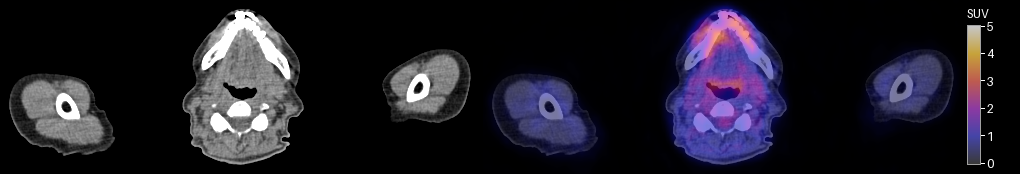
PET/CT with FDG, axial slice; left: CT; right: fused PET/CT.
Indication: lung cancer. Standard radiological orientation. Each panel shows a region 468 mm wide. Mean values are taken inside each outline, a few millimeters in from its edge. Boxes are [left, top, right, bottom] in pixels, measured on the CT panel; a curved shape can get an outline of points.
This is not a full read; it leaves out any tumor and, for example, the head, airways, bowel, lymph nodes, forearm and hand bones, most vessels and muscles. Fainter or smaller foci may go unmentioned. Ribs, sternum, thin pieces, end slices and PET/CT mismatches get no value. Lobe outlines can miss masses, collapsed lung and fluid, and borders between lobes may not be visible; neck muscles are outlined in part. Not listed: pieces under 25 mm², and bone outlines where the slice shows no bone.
Level of the middle cervical spine.
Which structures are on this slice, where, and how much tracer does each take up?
On this slice:
- Left humerus: [406, 74, 428, 102]; SUVmean about 0.4
- Right humerus: [56, 94, 79, 120]; SUVmean about 0.4
- Cervical vertebrae (parts of two levels): [229, 102, 250, 114] and [260, 103, 268, 110] and [211, 114, 231, 130] and [254, 114, 265, 121] and [252, 117, 267, 130] and [217, 125, 225, 130]
A focus of increased uptake lies at the level of the middle of the neck, over 4 cm in front of the spine, near the midline, at [223, 30, 244, 54]; peak SUV 3.3 in this picture. A focus of increased uptake lies at the level of the middle of the neck, over 4 cm in front of the spine, at [246, 18, 266, 42]; peak SUV 3.1 in this picture. A focus of increased uptake lies at the level of the middle of the neck, near the midline, in front of the spine, at [226, 82, 235, 87]; peak SUV 2.7 in this picture.